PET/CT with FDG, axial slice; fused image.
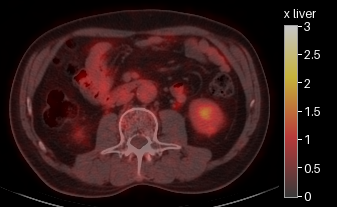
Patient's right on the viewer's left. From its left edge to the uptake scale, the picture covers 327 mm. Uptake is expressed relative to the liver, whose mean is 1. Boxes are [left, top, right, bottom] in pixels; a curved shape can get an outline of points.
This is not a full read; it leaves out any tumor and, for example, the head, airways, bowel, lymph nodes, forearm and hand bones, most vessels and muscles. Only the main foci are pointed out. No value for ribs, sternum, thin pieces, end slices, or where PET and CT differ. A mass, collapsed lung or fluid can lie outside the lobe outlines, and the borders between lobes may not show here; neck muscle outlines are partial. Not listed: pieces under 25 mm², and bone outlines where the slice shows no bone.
Abdomen.
Structures:
Left kidney: [189, 98, 222, 133]; mean uptake 1.1 times the liver's
Aorta: [136, 82, 156, 102]; mean uptake 0.8 times the liver's
Inferior vena cava: [117, 94, 131, 105]
Left deep back muscles: [145, 151, 203, 181]; mean uptake 0.3 times the liver's
Right deep back muscles: [77, 156, 135, 184]; mean uptake 0.3 times the liver's
Left psoas: [160, 111, 185, 141]; mean uptake 0.3 times the liver's
Right psoas: [97, 114, 115, 146]; mean uptake 0.3 times the liver's
Vertebra: outline 132,108 143,108 154,115 157,124 155,136 159,142 179,146 164,149 160,154 151,154 145,150 141,155 139,173 138,157 133,151 121,156 117,152 101,153 120,142 120,118; mean uptake 0.5 times the liver's